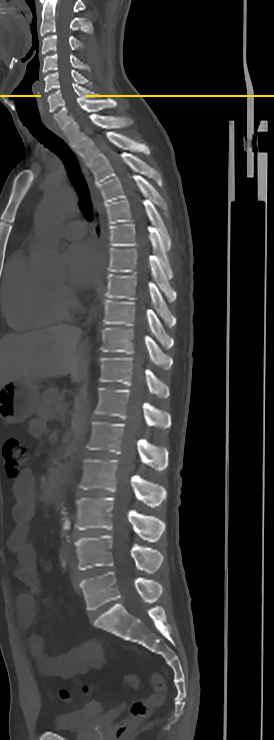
The yellow line on this side view shows where the following axial slice lies.
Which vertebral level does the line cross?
The line runs through the body of C6.
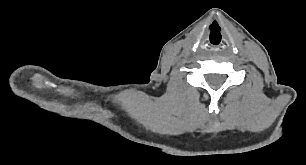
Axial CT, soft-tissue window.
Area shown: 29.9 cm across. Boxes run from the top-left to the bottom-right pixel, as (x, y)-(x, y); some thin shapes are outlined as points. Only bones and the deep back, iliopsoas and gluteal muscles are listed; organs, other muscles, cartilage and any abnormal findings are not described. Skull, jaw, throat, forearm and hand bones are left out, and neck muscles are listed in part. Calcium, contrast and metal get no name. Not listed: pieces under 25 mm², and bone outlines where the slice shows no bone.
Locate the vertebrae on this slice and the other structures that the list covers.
On this slice:
- C6 vertebra: outline (193, 60) (201, 63) (226, 61) (235, 70) (246, 69) (245, 80) (240, 86) (227, 88) (217, 100) (217, 106) (209, 112) (212, 99) (209, 92) (190, 86) (189, 80) (202, 77) (215, 93) (227, 82) (229, 75) (201, 73) (200, 64) (193, 63) and (181, 66)-(194, 71)
- Right clavicle: (40, 75)-(60, 89)
- Left deep back muscles (part): (223, 110)-(233, 120)
- Right deep back muscles (part): (185, 105)-(201, 120)